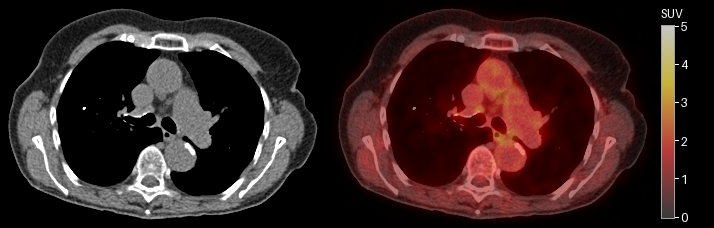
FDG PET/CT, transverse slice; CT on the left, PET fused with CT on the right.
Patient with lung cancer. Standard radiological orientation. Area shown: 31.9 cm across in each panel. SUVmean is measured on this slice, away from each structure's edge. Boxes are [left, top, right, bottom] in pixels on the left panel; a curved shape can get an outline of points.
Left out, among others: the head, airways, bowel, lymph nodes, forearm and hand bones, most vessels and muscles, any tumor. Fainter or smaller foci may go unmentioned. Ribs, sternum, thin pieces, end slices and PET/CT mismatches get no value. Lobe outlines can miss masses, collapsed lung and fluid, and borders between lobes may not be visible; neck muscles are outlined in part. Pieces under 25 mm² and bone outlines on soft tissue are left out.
Thoracic level.
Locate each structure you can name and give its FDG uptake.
The lower lobe of the left lung is at [171, 158, 233, 194], mean SUV 0.7. Lower lobe of the right lung, [71, 129, 161, 185], mean SUV 0.6. Upper lobe of the left lung [180, 50, 262, 180]: mean SUV 0.6. Upper lobe of the right lung, [57, 41, 158, 165], mean SUV 0.6. Aorta [148, 59, 181, 92] and [165, 139, 196, 172]: mean SUV 1.9. The pulmonary artery is at [174, 90, 208, 145], mean SUV 1.8. Left paraspinal muscles [153, 196, 179, 209]: mean SUV 1.0. The right paraspinal muscles are at [117, 192, 144, 206], mean SUV 1.1. The left scapula is at [239, 137, 285, 196]. Right scapula: [33, 136, 67, 193]. Sternum at [145, 34, 187, 51]. The vertebra is at outline 146,147 155,147 161,153 165,163 162,182 166,189 178,193 178,198 157,194 146,200 135,189 121,194 117,192 117,189 136,182 139,175 137,161, mean SUV 1.7. Right ribs: [60, 69, 71, 92] and [50, 106, 55, 123] and [52, 130, 59, 149] and [63, 164, 79, 185]. The left ribs are at [218, 47, 230, 57] and [260, 87, 269, 109] and [263, 122, 269, 138] and [254, 144, 261, 163] and [220, 179, 242, 198].